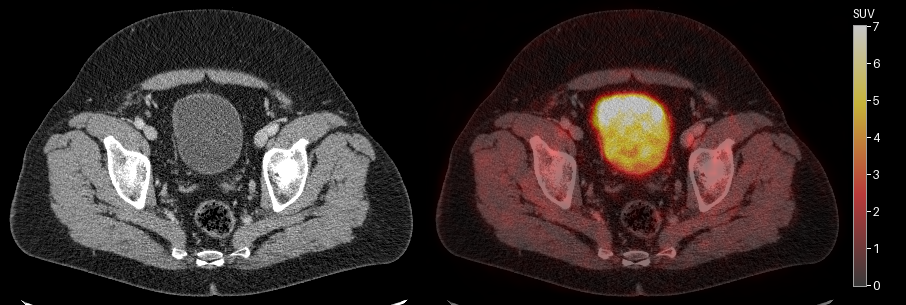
PET/CT with FDG, axial slice; CT on the left, PET fused with CT on the right.
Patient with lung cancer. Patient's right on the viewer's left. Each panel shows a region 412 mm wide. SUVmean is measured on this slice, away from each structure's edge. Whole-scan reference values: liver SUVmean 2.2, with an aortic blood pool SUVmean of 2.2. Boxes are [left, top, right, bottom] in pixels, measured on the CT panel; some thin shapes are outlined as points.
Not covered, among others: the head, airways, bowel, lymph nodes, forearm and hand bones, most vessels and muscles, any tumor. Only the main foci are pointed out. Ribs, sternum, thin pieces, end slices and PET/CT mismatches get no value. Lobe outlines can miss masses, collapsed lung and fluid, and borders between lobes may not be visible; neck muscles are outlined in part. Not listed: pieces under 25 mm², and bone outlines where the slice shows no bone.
Pelvic level.
[{"structure": "urinary bladder", "location": "[173, 94, 242, 173]", "uptake": "peak over SUV 7, where the scale ends"}, {"structure": "left external iliac or femoral artery", "location": "[267, 121, 278, 134]"}, {"structure": "right external iliac or femoral artery", "location": "[135, 118, 143, 128]"}, {"structure": "left external iliac or femoral vein", "location": "[255, 128, 269, 147]"}, {"structure": "right external iliac or femoral vein", "location": "[144, 126, 157, 139]"}, {"structure": "left gluteus maximus", "location": "[250, 212, 362, 267]", "uptake": "SUVmean about 0.7"}, {"structure": "right gluteus maximus", "location": "[56, 205, 172, 267]", "uptake": "SUVmean about 0.7"}, {"structure": "left gluteus medius", "location": "[304, 151, 365, 217]", "uptake": "SUVmean about 0.8"}, {"structure": "right gluteus medius", "location": "[49, 149, 95, 213]", "uptake": "SUVmean about 0.9"}, {"structure": "left gluteus minimus", "location": "outline 329,140 334,141 334,150 325,180 308,204 296,208 318,159 319,146", "uptake": "SUVmean about 1.0"}, {"structure": "right gluteus minimus", "location": "[81, 143, 118, 200]", "uptake": "SUVmean about 1.1"}, {"structure": "left iliopsoas", "location": "[272, 115, 331, 147]", "uptake": "SUVmean about 0.9"}, {"structure": "right iliopsoas", "location": "[90, 117, 146, 151]", "uptake": "SUVmean about 1.0"}, {"structure": "left ilium and acetabulum", "location": "[262, 138, 308, 211]", "uptake": "SUVmean about 1.3"}, {"structure": "right ilium and acetabulum", "location": "[104, 137, 149, 208]", "uptake": "SUVmean about 1.3"}, {"structure": "sacrum", "location": "[196, 251, 223, 265] and [172, 248, 186, 257] and [230, 248, 249, 257]", "uptake": "SUVmean about 0.6"}]